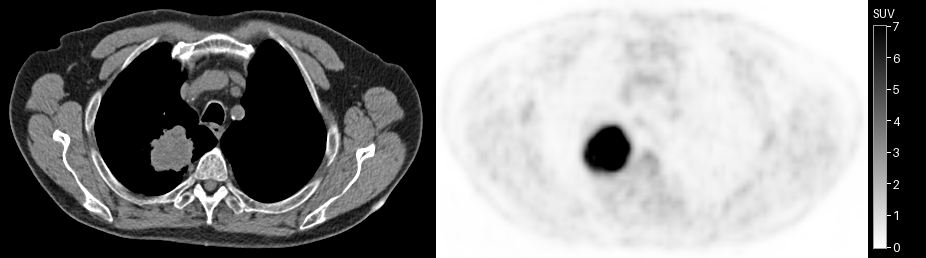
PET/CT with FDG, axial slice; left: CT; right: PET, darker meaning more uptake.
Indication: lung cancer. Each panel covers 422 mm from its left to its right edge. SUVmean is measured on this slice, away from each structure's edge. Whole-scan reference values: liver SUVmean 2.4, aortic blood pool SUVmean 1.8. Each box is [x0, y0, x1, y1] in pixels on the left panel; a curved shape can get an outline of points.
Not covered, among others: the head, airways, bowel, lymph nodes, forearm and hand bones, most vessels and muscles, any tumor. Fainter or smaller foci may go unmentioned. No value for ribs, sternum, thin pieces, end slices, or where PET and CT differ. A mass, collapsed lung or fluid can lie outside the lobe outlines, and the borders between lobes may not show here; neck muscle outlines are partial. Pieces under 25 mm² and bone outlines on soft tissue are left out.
The slice passes through the chest.
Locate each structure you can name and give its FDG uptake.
Structures:
Left lower lobe: [230, 161, 303, 201]; SUVmean about 0.4, well below the liver
Left upper lobe: [221, 42, 326, 183]; SUVmean about 0.4, well below the liver
Right upper lobe: [95, 44, 215, 194]; SUVmean about 0.4, well below the liver
Left deep back muscles: [215, 205, 244, 226]; SUVmean about 1.2
Right deep back muscles: [172, 202, 203, 221]; SUVmean about 0.8
Left scapula: outline 372,144 373,154 361,163 358,176 349,187 327,206 324,219 302,228 309,214 343,191 356,174 357,151; SUVmean about 0.9
Right scapula: outline 56,130 69,137 65,153 68,165 80,183 108,209 110,220 106,214 90,210 84,205 84,194 64,163 63,146 53,137; SUVmean about 0.7
Sternum: [189, 33, 245, 56]
Vertebrae (parts of two levels): [195, 148, 226, 180] and [175, 184, 204, 207] and [215, 187, 226, 197] and [198, 196, 221, 223] and [225, 196, 241, 212]; SUVmean about 1.9
Right ribs: [122, 39, 155, 67] and [85, 93, 100, 129] and outline 93,151 121,185 120,191 141,201 166,195 190,177 193,176 194,181 172,201 135,203 119,195 105,181 93,160
Left ribs: outline 279,41 283,41 294,51 314,87 320,109 305,83 298,62 and [325, 127, 338, 164] and outline 316,181 317,186 308,197 281,212 248,208 227,185 228,182 244,197 274,204 297,195
A focus of increased uptake lies in the right lung field, in or next to the right upper lobe, at [147, 124, 195, 174]; peak over SUV 7, where the scale ends.